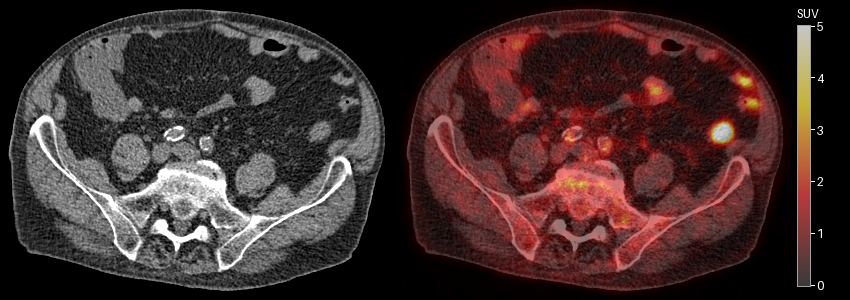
FDG PET/CT, axial view; CT on the left, PET fused with CT on the right.
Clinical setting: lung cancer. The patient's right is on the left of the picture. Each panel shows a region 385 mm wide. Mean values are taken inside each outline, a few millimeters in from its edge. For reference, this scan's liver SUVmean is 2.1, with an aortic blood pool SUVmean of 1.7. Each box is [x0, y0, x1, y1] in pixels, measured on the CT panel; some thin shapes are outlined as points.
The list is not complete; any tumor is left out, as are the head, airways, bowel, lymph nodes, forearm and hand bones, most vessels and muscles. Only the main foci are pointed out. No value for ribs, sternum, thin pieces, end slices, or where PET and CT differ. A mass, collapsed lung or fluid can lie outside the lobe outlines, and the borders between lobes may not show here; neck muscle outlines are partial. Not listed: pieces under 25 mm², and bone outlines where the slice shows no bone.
The slice passes through the pelvis.
On this slice:
- Left common iliac artery: [199, 136, 214, 152]
- Right iliac artery: [164, 127, 184, 141]
- Left common iliac vein: [173, 143, 200, 159]; SUVmean 1.3, below the liver
- Right common iliac vein: [152, 143, 169, 162]; SUVmean 1.1, below the liver
- Left deep back muscles: [181, 245, 212, 273]; SUVmean 0.6
- Right deep back muscles: [141, 236, 171, 267]; SUVmean 0.7
- Left gluteus maximus: [244, 253, 286, 272]; SUVmean 0.6
- Right gluteus maximus: [55, 222, 111, 256]; SUVmean 0.5
- Left gluteus medius: outline 346,182 352,187 351,210 332,232 280,249 256,249 258,242 285,222 325,205; SUVmean 0.7
- Right gluteus medius: outline 28,143 34,143 52,170 106,219 109,225 106,233 87,229 42,203 25,170; SUVmean 0.8
- Left iliacus: outline 324,162 328,163 325,179 314,198 272,212 259,210 262,200 279,187 292,191 303,187; SUVmean 0.7
- Left psoas: [236, 154, 274, 192]; SUVmean 0.7
- Right psoas: [113, 136, 146, 175]; SUVmean 0.8
- Right iliacus: outline 61,139 79,160 100,163 111,180 112,189 101,189 76,172 62,153; SUVmean 0.7
- Left ilium: outline 339,154 348,160 351,172 337,189 320,203 293,213 265,230 244,248 232,266 219,270 216,255 219,248 248,227 253,217 277,217 314,202 326,184 330,162; SUVmean 1.4
- Right ilium: outline 44,114 49,114 54,120 55,139 64,164 88,187 109,194 115,207 137,231 141,243 134,259 118,249 112,225 92,197 53,164 38,137 30,132 33,123; SUVmean 1.3
- Sacrum: [115, 168, 249, 227] and outline 156,220 164,220 166,229 178,237 188,236 198,227 206,228 208,236 204,239 187,239 175,249 172,240 153,227; SUVmean 1.7
There is increased uptake outside the named organs at [315, 124, 333, 141] (peak above SUV 5, the top of the scale).